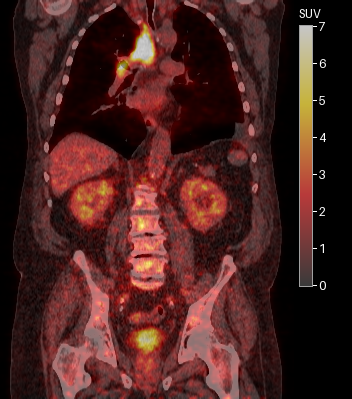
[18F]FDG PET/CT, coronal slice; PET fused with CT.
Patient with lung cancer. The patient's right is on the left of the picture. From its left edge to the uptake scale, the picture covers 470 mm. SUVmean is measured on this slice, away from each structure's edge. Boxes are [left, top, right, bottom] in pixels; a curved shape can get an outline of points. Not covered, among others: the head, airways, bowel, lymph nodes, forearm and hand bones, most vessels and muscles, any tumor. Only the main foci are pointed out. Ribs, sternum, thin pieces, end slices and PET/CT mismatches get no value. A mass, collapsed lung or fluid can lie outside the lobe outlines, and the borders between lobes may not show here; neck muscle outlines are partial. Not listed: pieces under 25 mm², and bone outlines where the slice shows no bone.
The plane lies in the middle of the trunk.
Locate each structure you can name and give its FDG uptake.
Left adrenal gland at [177, 167, 182, 175]. Right adrenal gland: [114, 159, 118, 169]. Urinary bladder, [135, 330, 159, 346], peak SUV 6.5 in this picture. Left kidney, [180, 176, 226, 229], SUVmean about 2.9. Right kidney, [70, 180, 112, 224], SUVmean about 3.1. Liver, [49, 135, 116, 196], SUVmean about 2.1. Left lower lobe, [171, 90, 234, 153], SUVmean about 0.4. Right lower lobe [49, 81, 144, 158]: SUVmean about 0.4. Right middle lobe at [88, 79, 109, 81]. Left upper lobe, [172, 6, 242, 121], SUVmean about 0.5. The right upper lobe is at [68, 7, 138, 81], SUVmean about 0.5. Pancreas, [201, 169, 214, 175], SUVmean about 1.1. Left thyroid lobe: [155, 0, 160, 5]. The right thyroid lobe is at [138, 0, 144, 8]. The left atrium is at [133, 84, 163, 108], SUVmean about 1.9. Aorta [149, 126, 170, 175] and [157, 28, 177, 46]: SUVmean about 1.5. Pulmonary artery, [161, 60, 182, 74], SUVmean about 1.7. The left gluteus medius is at [227, 273, 253, 338], SUVmean about 1.1. Right gluteus medius [45, 262, 81, 349]: SUVmean about 1.2. Left gluteus minimus, [211, 292, 228, 340], SUVmean about 1.1. The right gluteus minimus is at outline 86,292 90,296 91,308 85,327 80,334 69,342 64,342 65,337 73,331 77,323, SUVmean about 1.0. Left iliopsoas, outline 166,204 171,206 179,222 188,232 192,251 192,282 195,283 202,273 218,273 214,284 193,302 187,301 182,285 171,267 168,230 164,224 164,208, SUVmean about 1.3. Right psoas, [108, 208, 128, 258], SUVmean about 1.0. Right iliopsoas [92, 266, 112, 289]: SUVmean about 1.5. Left ilium and acetabulum outline 225,255 231,257 234,269 228,280 215,294 210,305 209,321 212,331 209,334 206,332 194,334 187,345 193,356 192,359 178,362 178,350 180,349 180,341 182,340 182,332 189,305 198,300 215,284: SUVmean about 1.7. The left inferior pubic (ischiopubic) ramus and ischium are at [163, 377, 170, 389]. The right ilium and acetabulum are at outline 78,249 82,251 97,286 107,294 106,321 115,354 116,366 98,359 98,341 95,338 88,338 84,332 91,314 92,294 86,275 73,258 75,251, SUVmean about 1.6. Right inferior pubic (ischiopubic) ramus and ischium at [120, 375, 130, 389]. Sacrum, [131, 279, 162, 289], SUVmean about 3.0. Left femur, [187, 330, 238, 398], SUVmean about 1.3. Right femur, [53, 335, 102, 398], SUVmean about 1.3. Left humerus at [235, 0, 253, 5]. Right humerus [40, 0, 71, 14]: SUVmean about 0.8. Vertebrae (parts of five levels), [138, 184, 149, 188] and [131, 191, 157, 209] and [129, 215, 162, 235] and [131, 236, 165, 256] and [130, 257, 166, 276], SUVmean about 2.9. Right ribs at [105, 4, 115, 10] and [88, 15, 97, 21] and [78, 28, 85, 35] and [72, 41, 77, 48] and [67, 56, 71, 65] and [63, 75, 67, 83] and [56, 94, 61, 104] and [51, 114, 55, 125] and [44, 142, 48, 153] and [44, 172, 48, 181] and [48, 199, 50, 205]. Left ribs: [184, 2, 196, 8] and [207, 13, 214, 20] and [219, 28, 225, 35] and [227, 43, 231, 50] and [231, 62, 236, 70] and [238, 82, 243, 91] and [243, 101, 248, 111] and [248, 124, 253, 136] and [252, 154, 254, 162] and [252, 184, 256, 192].
On PET there is increased uptake at [189, 191, 190, 194], [202, 185, 206, 188] and [213, 202, 215, 207], in or next to the left kidney (highest among them: peak SUV 4.8 in this picture). On PET there is increased uptake at [77, 195, 80, 199], [81, 206, 91, 214] and [98, 185, 106, 194], in or next to the right kidney (highest among them: peak SUV 4.9 in this picture).
An area of increased uptake lies in the chest, right of the midline, next to the right upper lobe, covering [116, 22, 155, 74]; peak over SUV 7, where the scale ends.